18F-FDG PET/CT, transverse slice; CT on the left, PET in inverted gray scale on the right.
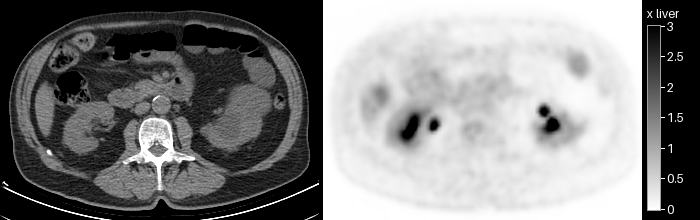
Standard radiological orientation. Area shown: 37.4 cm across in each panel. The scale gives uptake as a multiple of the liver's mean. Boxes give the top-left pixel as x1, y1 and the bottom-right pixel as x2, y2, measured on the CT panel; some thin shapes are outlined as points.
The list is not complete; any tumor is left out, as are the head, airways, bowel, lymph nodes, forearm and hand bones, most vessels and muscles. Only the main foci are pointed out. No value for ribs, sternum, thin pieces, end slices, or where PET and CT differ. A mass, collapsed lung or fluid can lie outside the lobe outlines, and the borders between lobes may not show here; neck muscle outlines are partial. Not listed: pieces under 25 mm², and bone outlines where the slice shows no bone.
Abdominal level.
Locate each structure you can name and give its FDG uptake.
The left kidney is at x1=204 y1=111 x2=261 y2=147, mean uptake 1.5 times the liver's. The right kidney is at x1=63 y1=101 x2=114 y2=153, mean uptake 1.6 times the liver's. Liver x1=35 y1=82 x2=53 y2=136: here 0.8 times the whole liver's mean. The pancreas is at x1=134 y1=79 x2=155 y2=96, mean uptake 0.8 times the liver's. Aorta x1=152 y1=95 x2=170 y2=113: mean uptake 0.8 times the liver's. Inferior vena cava at x1=135 y1=101 x2=149 y2=113. Left deep back muscles x1=165 y1=162 x2=220 y2=197: mean uptake 0.3 times the liver's. Right deep back muscles, x1=99 y1=166 x2=155 y2=197, mean uptake 0.3 times the liver's. The left psoas is at x1=175 y1=118 x2=189 y2=149, mean uptake 0.3 times the liver's. Right psoas: x1=124 y1=123 x2=136 y2=153. The vertebra is at outline 154,118 165,120 169,124 172,149 193,158 164,160 159,168 159,188 157,166 153,161 143,159 138,162 124,162 141,151 141,124, mean uptake 0.7 times the liver's.
On PET there is increased uptake at x1=216 y1=106 x2=226 y2=116 and x1=220 y1=116 x2=236 y2=133, in or next to the left kidney (brightest of these: peak over 3 x liver, where the scale ends). On PET there is increased uptake at x1=76 y1=113 x2=97 y2=141 and x1=106 y1=119 x2=115 y2=130, in or next to the right kidney (brightest of these: peak over 3 x liver, where the scale ends).